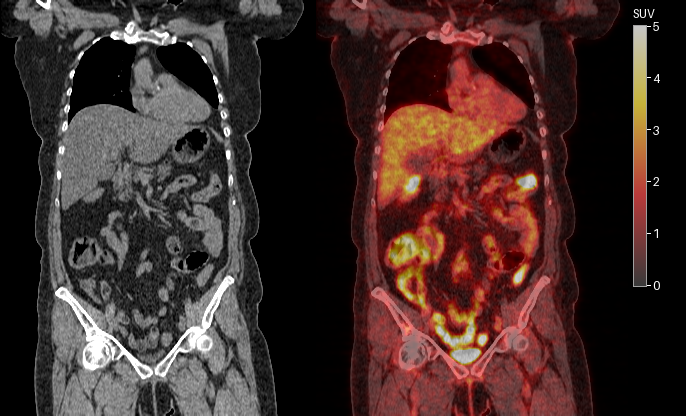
[18F]FDG PET/CT, coronal slice; left: CT; right: fused PET/CT.
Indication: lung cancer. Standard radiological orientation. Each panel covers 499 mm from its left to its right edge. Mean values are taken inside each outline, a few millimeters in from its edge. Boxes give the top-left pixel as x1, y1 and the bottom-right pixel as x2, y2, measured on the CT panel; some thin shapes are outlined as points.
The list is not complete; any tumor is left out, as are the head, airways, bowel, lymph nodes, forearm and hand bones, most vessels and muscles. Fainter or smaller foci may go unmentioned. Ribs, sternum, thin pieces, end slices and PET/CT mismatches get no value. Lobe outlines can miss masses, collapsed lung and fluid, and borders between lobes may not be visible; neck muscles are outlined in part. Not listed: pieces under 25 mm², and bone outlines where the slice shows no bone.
The plane lies in the middle of the trunk.
[{"structure": "urinary bladder", "location": "x1=139 y1=349 x2=164 y2=363", "uptake": "peak above SUV 5, the top of the scale"}, {"structure": "gallbladder", "location": "x1=100 y1=165 x2=112 y2=179"}, {"structure": "liver", "location": "x1=61 y1=105 x2=191 y2=209", "uptake": "SUVmean 2.5 outside the focus"}, {"structure": "right lower lobe", "location": "x1=68 y1=97 x2=98 y2=121"}, {"structure": "right middle lobe", "location": "x1=70 y1=81 x2=133 y2=111", "uptake": "SUVmean 0.5"}, {"structure": "left upper lobe", "location": "x1=157 y1=43 x2=217 y2=108", "uptake": "SUVmean 0.3"}, {"structure": "right upper lobe", "location": "x1=73 y1=37 x2=134 y2=83", "uptake": "SUVmean 0.5"}, {"structure": "pancreas", "location": "x1=116 y1=169 x2=148 y2=201 and x1=155 y1=163 x2=170 y2=179", "uptake": "SUVmean 1.1"}, {"structure": "stomach", "location": "x1=171 y1=127 x2=209 y2=162", "uptake": "SUVmean 0.4"}, {"structure": "myocardium", "location": "outline 182,90 195,92 207,101 210,113 204,121 199,123 185,121 171,110 171,103 169,102 171,97", "uptake": "SUVmean 1.7"}, {"structure": "right atrium", "location": "x1=129 y1=84 x2=149 y2=115", "uptake": "SUVmean 1.9"}, {"structure": "left ventricle", "location": "x1=182 y1=96 x2=206 y2=119", "uptake": "SUVmean 1.7"}, {"structure": "right ventricle", "location": "x1=149 y1=79 x2=184 y2=123", "uptake": "SUVmean 2.0"}, {"structure": "aorta", "location": "x1=134 y1=58 x2=154 y2=93", "uptake": "SUVmean 1.6"}, {"structure": "left external iliac artery", "location": "x1=179 y1=313 x2=184 y2=319"}, {"structure": "right common iliac artery", "location": "x1=140 y1=249 x2=147 y2=259"}, {"structure": "right external iliac artery", "location": "x1=115 y1=315 x2=118 y2=319"}, {"structure": "left external iliac or femoral vein", "location": "x1=178 y1=319 x2=184 y2=331"}, {"structure": "right external iliac vein", "location": "x1=113 y1=320 x2=119 y2=331"}, {"structure": "portal and splenic vein", "location": "x1=136 y1=172 x2=153 y2=183 and x1=127 y1=142 x2=131 y2=147"}, {"structure": "pulmonary artery", "location": "x1=157 y1=73 x2=171 y2=81"}, {"structure": "left gluteus medius", "location": "x1=227 y1=302 x2=237 y2=321"}, {"structure": "right gluteus medius", "location": "x1=51 y1=307 x2=67 y2=349", "uptake": "SUVmean 1.0"}, {"structure": "left gluteus minimus", "location": "x1=216 y1=290 x2=232 y2=331", "uptake": "SUVmean 0.9"}, {"structure": "right gluteus minimus", "location": "x1=61 y1=300 x2=79 y2=342", "uptake": "SUVmean 1.0"}, {"structure": "left iliopsoas", "location": "x1=185 y1=281 x2=219 y2=325 and x1=208 y1=343 x2=224 y2=374", "uptake": "SUVmean 1.0"}, {"structure": "right iliopsoas", "location": "x1=76 y1=298 x2=114 y2=333 and x1=82 y1=375 x2=95 y2=391", "uptake": "SUVmean 1.0"}, {"structure": "left ilium, acetabulum and pubic bone", "location": "outline 226,275 231,275 234,280 221,292 217,306 213,309 208,327 202,329 196,335 196,346 195,344 189,351 180,351 179,349 168,365 165,376 162,378 157,376 155,367 168,355 181,335 185,333 185,330 190,326 199,326 202,323 204,311 216,295 220,283", "uptake": "SUVmean 1.3"}, {"structure": "right hip bone", "location": "outline 59,287 67,289 102,332 112,335 135,360 140,364 146,365 151,371 150,376 141,379 136,374 126,355 122,355 118,359 112,359 112,352 109,349 102,344 94,344 86,340 85,330 73,307 56,295 55,290", "uptake": "SUVmean 1.2"}, {"structure": "right clavicle", "location": "x1=126 y1=22 x2=134 y2=33"}, {"structure": "left femur", "location": "x1=196 y1=334 x2=212 y2=353", "uptake": "SUVmean 0.8"}, {"structure": "right femur", "location": "x1=82 y1=341 x2=109 y2=370", "uptake": "SUVmean 0.7"}, {"structure": "right humerus", "location": "x1=36 y1=0 x2=50 y2=8"}, {"structure": "sternum", "location": "x1=129 y1=30 x2=164 y2=44"}, {"structure": "right ribs", "location": "x1=93 y1=37 x2=98 y2=42 and x1=77 y1=52 x2=82 y2=59 and x1=69 y1=69 x2=73 y2=78 and x1=66 y1=88 x2=70 y2=95 and x1=65 y1=105 x2=68 y2=111 and x1=62 y1=122 x2=67 y2=130 and x1=59 y1=144 x2=62 y2=153 and x1=57 y1=171 x2=60 y2=179 and x1=55 y1=199 x2=58 y2=205"}, {"structure": "left ribs", "location": "x1=188 y1=41 x2=192 y2=46 and x1=202 y1=56 x2=205 y2=63 and x1=213 y1=77 x2=217 y2=83 and x1=218 y1=94 x2=221 y2=102 and x1=220 y1=111 x2=225 y2=117 and x1=224 y1=127 x2=229 y2=136 and x1=226 y1=150 x2=229 y2=158 and x1=229 y1=174 x2=231 y2=185"}]
There is a focus of increased uptake at the edge of the liver (peak above SUV 5, the top of the scale), at x1=89 y1=176 x2=102 y2=192.
There is increased uptake outside the named organs at x1=82 y1=236 x2=98 y2=259, x1=202 y1=176 x2=219 y2=188, x1=198 y1=270 x2=206 y2=282 and x1=83 y1=275 x2=87 y2=288 (highest among them: peak above SUV 5, the top of the scale). Uptake is also increased at x1=120 y1=320 x2=158 y2=346 and x1=162 y1=335 x2=169 y2=344 (highest among them: peak above SUV 5, the top of the scale).